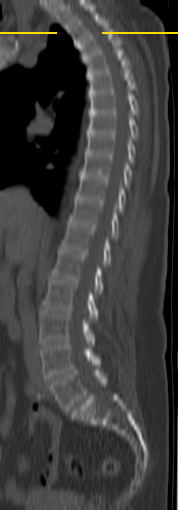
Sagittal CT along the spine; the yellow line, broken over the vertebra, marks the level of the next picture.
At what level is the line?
The line runs through the body of T2.
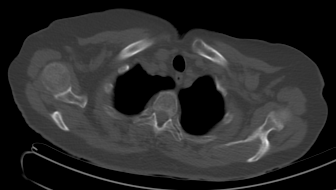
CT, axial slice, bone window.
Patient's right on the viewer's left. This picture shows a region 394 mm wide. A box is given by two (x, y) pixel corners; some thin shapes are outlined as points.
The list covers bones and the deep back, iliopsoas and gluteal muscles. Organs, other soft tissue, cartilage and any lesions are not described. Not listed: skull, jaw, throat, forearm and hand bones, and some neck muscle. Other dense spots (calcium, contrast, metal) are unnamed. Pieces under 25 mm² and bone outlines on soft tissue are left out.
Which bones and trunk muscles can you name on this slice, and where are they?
On this slice:
- T2 vertebra: (152, 92)-(177, 115) and (154, 128)-(160, 133)
- Part of T3: (160, 119)-(179, 140) and (136, 113)-(157, 128)
- Left 1st rib: (216, 74)-(227, 96)
- Left 2nd rib: (223, 113)-(231, 123)
- Left 3rd rib: outline (175, 115) (177, 115) (180, 129) (190, 136) (211, 136) (212, 138) (200, 142) (180, 136) (179, 130) (174, 122)
- Right 1st rib: (118, 63)-(128, 73)
- Right 2nd rib: (105, 84)-(112, 93)
- Right 3rd rib: outline (107, 107) (113, 108) (121, 116) (139, 116) (148, 108) (151, 108) (151, 114) (146, 114) (138, 119) (116, 118) (108, 112)
- Left clavicle: (197, 41)-(227, 67)
- Right clavicle: (118, 41)-(150, 61)
- Left humerus: (273, 107)-(291, 127)
- Right humerus: (41, 62)-(70, 96)
- Left scapula: outline (272, 111) (281, 129) (268, 133) (267, 140) (271, 149) (266, 154) (256, 160) (248, 160) (259, 148) (260, 142) (257, 139) (221, 147) (230, 142) (245, 140)
- Right scapula: (55, 87)-(86, 106) and (49, 111)-(67, 129)
- Left deep back muscles: (159, 132)-(177, 148)
- Right deep back muscles: (129, 125)-(152, 143)